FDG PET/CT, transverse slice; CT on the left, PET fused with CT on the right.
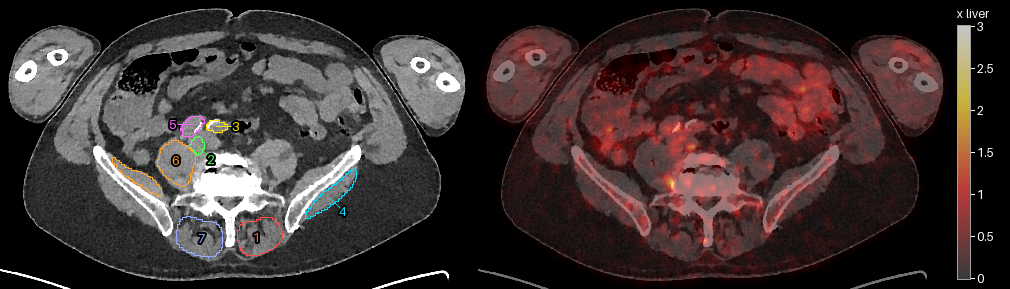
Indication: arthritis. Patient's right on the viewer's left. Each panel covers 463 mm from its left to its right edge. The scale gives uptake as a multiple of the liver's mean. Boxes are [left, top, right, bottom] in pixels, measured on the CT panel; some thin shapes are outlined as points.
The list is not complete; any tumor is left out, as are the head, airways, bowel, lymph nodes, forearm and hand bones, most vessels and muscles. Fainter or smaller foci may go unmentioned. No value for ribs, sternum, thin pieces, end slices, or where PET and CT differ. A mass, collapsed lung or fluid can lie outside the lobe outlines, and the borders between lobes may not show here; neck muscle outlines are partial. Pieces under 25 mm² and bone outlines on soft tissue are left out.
Lower abdomen, at the iliac crests.
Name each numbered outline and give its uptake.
1: left deep back muscles, mean uptake 0.3 times the liver's
2: right common iliac vein
3: left common iliac artery
4: left gluteus medius, mean uptake 0.2 times the liver's
5: right common iliac artery, mean uptake 0.8 times the liver's
6: right psoas and iliacus, mean uptake 0.2 times the liver's
7: right deep back muscles, mean uptake 0.3 times the liver's
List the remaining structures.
Left common iliac vein: [206, 136, 216, 147]
Right gluteus medius: outline 96,167 150,214 152,226 146,226 112,203 97,183; mean uptake 0.2 times the liver's
Left psoas: [256, 140, 295, 179]; mean uptake 0.2 times the liver's
Left iliopsoas: [296, 176, 309, 189]
Left ilium: outline 356,144 361,148 358,161 310,202 293,232 288,232 285,216 291,200 329,173; mean uptake 0.5 times the liver's
Right ilium: outline 97,144 126,179 161,200 172,219 170,235 163,235 156,219 97,163 92,153 92,147; mean uptake 0.6 times the liver's
Vertebrae (parts of two levels): [208, 154, 244, 166] and outline 203,173 255,174 261,189 279,194 284,203 240,210 233,221 233,244 226,246 225,219 213,207 202,212 192,206 174,204 177,196 193,192 196,180 201,182; mean uptake 0.5 times the liver's